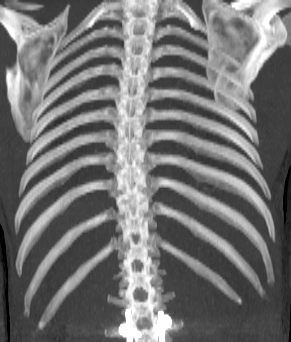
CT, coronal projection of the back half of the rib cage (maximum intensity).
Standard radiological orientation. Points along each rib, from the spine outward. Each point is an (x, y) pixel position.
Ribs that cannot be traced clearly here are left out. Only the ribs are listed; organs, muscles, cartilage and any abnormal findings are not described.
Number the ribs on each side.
Right 1st rib: (111, 5) (90, 14)
Left 1st rib: (190, 12)
Right 2nd rib: (111, 15) (67, 39)
Left 2nd rib: (169, 11) (210, 32)
Right 3rd rib: (110, 31) (88, 38) (67, 51)
Left 3rd rib: (168, 29) (189, 36) (209, 46)
Right 4th rib: (109, 50) (87, 56) (65, 70)
Left 4th rib: (167, 50) (187, 55) (207, 64)
Right 5th rib: (107, 68) (85, 76) (63, 88)
Left 5th rib: (165, 71) (186, 75) (205, 83)
Right 6th rib: (104, 92) (83, 98) (61, 110)
Left 6th rib: (162, 92) (183, 95) (203, 103)
Right 7th rib: (102, 114) (81, 120) (60, 131)
Left 7th rib: (160, 114) (181, 115) (202, 123)
Right 8th rib: (101, 135) (80, 140) (60, 152)
Left 8th rib: (160, 134) (180, 137) (201, 146)
Right 9th rib: (102, 158) (81, 162) (61, 176)
Left 9th rib: (160, 158) (181, 162) (202, 173)
Right 10th rib: (103, 184) (82, 189) (63, 202)
Left 10th rib: (161, 182) (182, 188) (204, 201)
Right 11th rib: (105, 215) (85, 225) (66, 240)
Left 11th rib: (163, 209) (185, 219) (207, 234)
Right 12th rib: (108, 248) (89, 265) (70, 284)
Left 12th rib: (166, 246) (189, 260) (211, 275)